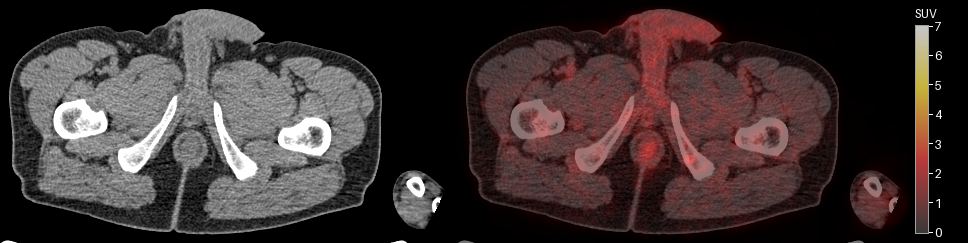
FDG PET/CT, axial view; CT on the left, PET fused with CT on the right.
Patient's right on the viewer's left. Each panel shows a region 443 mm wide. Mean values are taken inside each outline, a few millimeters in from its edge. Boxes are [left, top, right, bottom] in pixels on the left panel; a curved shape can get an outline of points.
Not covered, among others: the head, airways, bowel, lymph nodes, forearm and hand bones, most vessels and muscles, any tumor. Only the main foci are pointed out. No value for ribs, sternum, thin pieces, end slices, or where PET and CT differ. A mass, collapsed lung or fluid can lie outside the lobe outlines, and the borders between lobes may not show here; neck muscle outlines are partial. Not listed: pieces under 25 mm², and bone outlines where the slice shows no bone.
Pelvis.
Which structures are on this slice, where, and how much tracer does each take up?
The left gluteus maximus is at [208, 166, 338, 217], SUVmean 0.6. The right gluteus maximus is at [42, 149, 152, 207], SUVmean 0.6. Left inferior pubic (ischiopubic) ramus and ischium, outline 214,101 220,106 226,133 238,150 255,163 257,168 252,176 239,179 227,162 214,122, SUVmean 1.4. The right inferior pubic (ischiopubic) ramus and ischium are at outline 173,97 177,97 175,111 146,162 137,171 124,170 119,162 119,151 144,140 161,122, SUVmean 1.0. Left femur [278, 117, 330, 155]: SUVmean 0.9. Right femur, [53, 99, 106, 139], SUVmean 0.9.